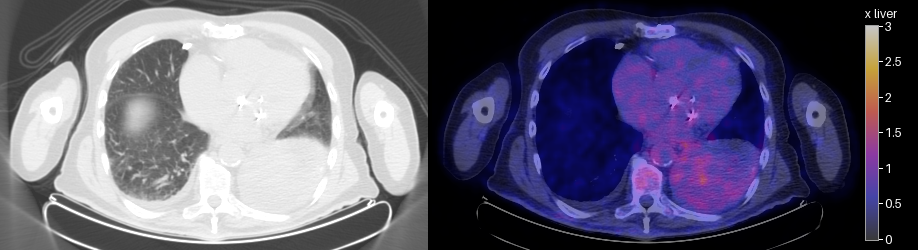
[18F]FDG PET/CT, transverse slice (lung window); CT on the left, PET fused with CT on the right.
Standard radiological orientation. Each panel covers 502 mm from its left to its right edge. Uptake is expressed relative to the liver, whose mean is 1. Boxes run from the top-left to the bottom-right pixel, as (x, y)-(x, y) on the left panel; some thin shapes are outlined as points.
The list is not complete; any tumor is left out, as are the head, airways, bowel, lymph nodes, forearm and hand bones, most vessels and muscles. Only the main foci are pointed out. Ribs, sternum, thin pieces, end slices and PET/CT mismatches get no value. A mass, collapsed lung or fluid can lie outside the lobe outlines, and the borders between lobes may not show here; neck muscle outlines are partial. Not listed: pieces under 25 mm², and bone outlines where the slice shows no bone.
Chest.
Structures:
- Right lower lobe: (104, 98)-(201, 196) and (145, 184)-(184, 199) and (129, 95)-(153, 102) and (184, 168)-(189, 176); mean uptake 0.3 times the liver's
- Right middle lobe: (106, 39)-(188, 109); mean uptake 0.3 times the liver's
- Left upper lobe: (287, 66)-(330, 143); mean uptake 0.3 times the liver's
- Spleen: (277, 158)-(292, 176)
- Myocardium: outline (280, 56) (294, 60) (301, 67) (306, 78) (307, 93) (297, 112) (288, 121) (270, 126) (267, 121) (282, 114) (296, 98) (298, 78) (286, 66) (276, 67) (258, 82) (247, 79) (246, 75) (264, 61); mean uptake 0.7 times the liver's
- Left atrium: (208, 100)-(264, 138); mean uptake 0.9 times the liver's
- Right atrium: (180, 58)-(220, 121); mean uptake 0.8 times the liver's
- Left ventricle: (239, 67)-(298, 120); mean uptake 0.8 times the liver's
- Right ventricle: (216, 39)-(280, 74); mean uptake 0.7 times the liver's
- Aorta: (218, 142)-(243, 164) and (226, 80)-(232, 84); mean uptake 0.8 times the liver's
- Left deep back muscles: (219, 216)-(253, 230); mean uptake 0.4 times the liver's
- Right deep back muscles: (171, 215)-(209, 232); mean uptake 0.5 times the liver's
- Left humerus: (374, 101)-(392, 125); mean uptake 0.2 times the liver's
- Right humerus: (41, 96)-(62, 122); mean uptake 0.2 times the liver's
- Sternum: (212, 24)-(242, 38)
- Vertebrae (parts of two levels): (183, 160)-(241, 218) and (211, 216)-(217, 231); mean uptake 1.1 times the liver's
- Right ribs: (133, 38)-(151, 52) and (107, 63)-(117, 79) and (98, 92)-(106, 107) and (97, 122)-(103, 137) and (102, 155)-(108, 174) and (125, 201)-(159, 217)
- Left ribs: (305, 50)-(321, 68) and (328, 84)-(336, 101) and (333, 118)-(339, 137) and (328, 150)-(335, 168) and (311, 180)-(325, 204) and outline (230, 196) (250, 209) (285, 218) (268, 220) (245, 214) (230, 201)
There is a focus of increased uptake in the chest, left of the midline (peak uptake 1.5 times the liver's mean), at (250, 142)-(255, 147).